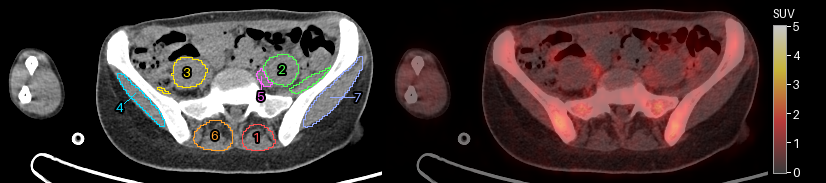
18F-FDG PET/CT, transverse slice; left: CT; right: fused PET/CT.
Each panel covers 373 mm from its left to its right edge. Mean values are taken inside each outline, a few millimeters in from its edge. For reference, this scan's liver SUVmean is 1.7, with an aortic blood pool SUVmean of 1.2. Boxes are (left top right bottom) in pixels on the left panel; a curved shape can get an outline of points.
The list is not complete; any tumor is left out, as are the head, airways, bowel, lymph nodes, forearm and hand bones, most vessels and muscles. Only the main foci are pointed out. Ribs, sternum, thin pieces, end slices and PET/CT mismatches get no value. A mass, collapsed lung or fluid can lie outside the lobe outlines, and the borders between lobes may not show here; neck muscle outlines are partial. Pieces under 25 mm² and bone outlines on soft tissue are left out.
Pelvic level.
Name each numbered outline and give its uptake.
1: left deep back muscles, SUVmean 0.5
2: left psoas and iliacus, SUVmean 0.7
3: right psoas and iliacus, SUVmean 0.7
4: right gluteus medius, SUVmean 0.6
5: left iliac vein
6: right deep back muscles, SUVmean 0.5
7: left gluteus medius, SUVmean 0.5
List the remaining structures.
Right iliac vein: (205 73 210 79)
Left ilium: outline 341,18 351,21 357,29 354,62 314,96 300,119 299,131 288,144 283,144 278,132 293,102 325,78 338,60; SUVmean 1.5
Right ilium: outline 120,29 127,33 128,60 137,74 155,92 173,99 179,106 180,117 190,133 182,143 175,140 154,102 124,72 108,62 108,41; SUVmean 1.5
Sacrum: (178 82 291 120); SUVmean 1.4